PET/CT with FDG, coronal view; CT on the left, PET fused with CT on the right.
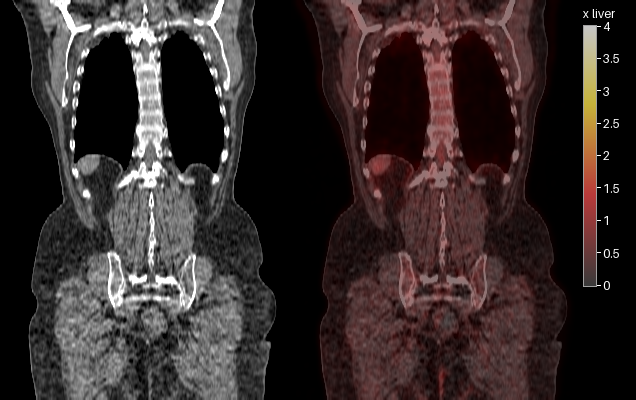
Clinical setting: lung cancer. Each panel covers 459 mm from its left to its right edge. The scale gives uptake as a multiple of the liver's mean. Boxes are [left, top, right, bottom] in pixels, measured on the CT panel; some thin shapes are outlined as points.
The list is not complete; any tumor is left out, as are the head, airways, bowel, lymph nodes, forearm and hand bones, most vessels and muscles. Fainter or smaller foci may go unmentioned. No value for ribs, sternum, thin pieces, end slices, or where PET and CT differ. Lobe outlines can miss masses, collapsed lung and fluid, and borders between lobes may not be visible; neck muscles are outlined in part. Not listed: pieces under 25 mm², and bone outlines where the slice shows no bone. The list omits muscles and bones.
The plane lies in the back part of the trunk.
Structures:
- Liver: [78, 153, 99, 174]; here 0.8 times the whole liver's mean
- Left lower lobe: [162, 41, 223, 171]; mean uptake 0.2 times the liver's
- Right lower lobe: [74, 53, 137, 168]; mean uptake 0.2 times the liver's
- Left upper lobe: [168, 31, 190, 40]
- Right upper lobe: [85, 31, 127, 71]; mean uptake 0.3 times the liver's